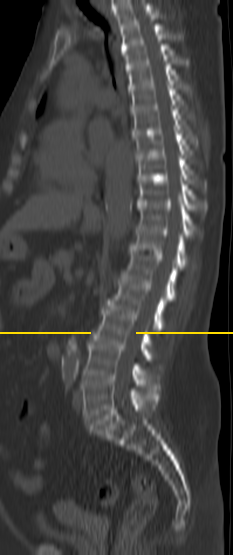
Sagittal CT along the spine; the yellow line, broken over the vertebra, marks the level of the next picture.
The slice is at L3.
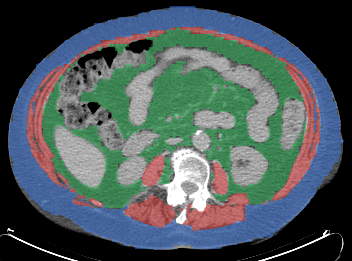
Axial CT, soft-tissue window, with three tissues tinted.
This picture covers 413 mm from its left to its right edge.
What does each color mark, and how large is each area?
Blue: subcutaneous fat, 241 cm²
Red: skeletal muscle, 107 cm²
Green: visceral fat, 245 cm²